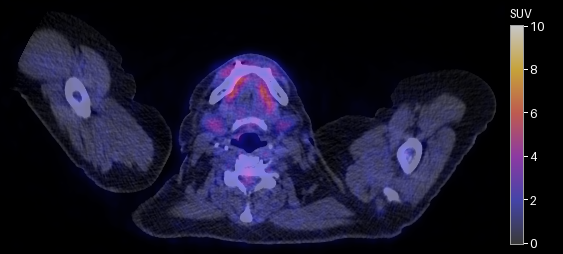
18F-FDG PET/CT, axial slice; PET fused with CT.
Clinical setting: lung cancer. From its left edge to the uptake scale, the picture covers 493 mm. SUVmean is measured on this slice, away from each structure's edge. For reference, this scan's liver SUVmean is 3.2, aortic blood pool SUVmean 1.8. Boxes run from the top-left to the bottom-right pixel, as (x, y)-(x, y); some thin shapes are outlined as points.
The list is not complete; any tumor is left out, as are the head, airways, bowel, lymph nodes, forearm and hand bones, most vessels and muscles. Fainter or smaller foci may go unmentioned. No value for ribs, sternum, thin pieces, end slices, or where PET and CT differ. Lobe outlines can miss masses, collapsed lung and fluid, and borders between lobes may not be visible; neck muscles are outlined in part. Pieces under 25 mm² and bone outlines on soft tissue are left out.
Level of the middle cervical spine.
The left deep back muscles (part) are at (255, 190)-(277, 217), SUVmean 1.3. The right deep back muscles (part) are at (214, 190)-(239, 212), SUVmean 1.1. Left humerus, (397, 137)-(421, 174), SUVmean 1.5. Right humerus (65, 77)-(90, 117): SUVmean 1.2. Left scapula at (384, 188)-(399, 201). Cervical vertebrae (parts of three levels) at (240, 155)-(257, 164) and (225, 161)-(277, 192) and (241, 207)-(251, 221).
Focal uptake at the level of the middle of the neck, over 4 cm in front of the spine, at (227, 77)-(245, 97): peak SUV 5.6 in this picture. A focus of increased uptake lies at the level of the middle of the neck, over 4 cm in front of the spine, at (259, 84)-(271, 108); peak SUV 5.6 in this picture.